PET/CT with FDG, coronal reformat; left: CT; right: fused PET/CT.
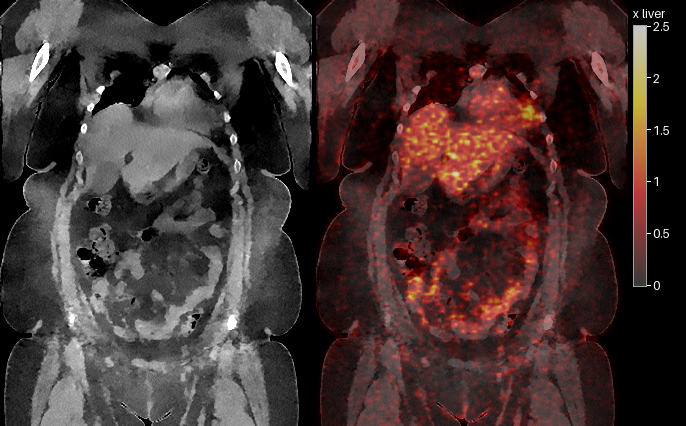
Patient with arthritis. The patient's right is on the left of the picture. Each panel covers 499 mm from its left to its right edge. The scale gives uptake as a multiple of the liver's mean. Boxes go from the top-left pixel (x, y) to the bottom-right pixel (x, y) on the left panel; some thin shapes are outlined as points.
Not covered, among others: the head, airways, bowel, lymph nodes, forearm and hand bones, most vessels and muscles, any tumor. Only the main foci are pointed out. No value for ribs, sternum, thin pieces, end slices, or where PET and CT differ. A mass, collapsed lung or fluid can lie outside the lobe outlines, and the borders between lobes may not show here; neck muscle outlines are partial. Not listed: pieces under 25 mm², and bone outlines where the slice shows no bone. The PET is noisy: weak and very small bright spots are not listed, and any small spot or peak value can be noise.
The plane lies in the front part of the trunk.
On this slice:
Gallbladder: (91, 162) to (118, 193); mean uptake 0.4 times the liver's
Liver: (86, 102) to (205, 186); here 1.0 times the whole liver's mean
Right middle lobe: (91, 76) to (146, 110); mean uptake 0.3 times the liver's
Left upper lobe: outline (193, 72) (197, 72) (207, 82) (207, 86) (213, 91) (213, 94) (210, 94) (209, 91) (193, 78) (191, 75)
Right upper lobe: (119, 67) to (140, 81)
Stomach: outline (193, 147) (198, 152) (198, 158) (193, 169) (178, 184) (166, 190) (166, 181) (174, 178) (179, 160) and (129, 182) to (155, 201); mean uptake 0.6 times the liver's
Myocardium: (208, 112) to (212, 116); peak uptake 2.0 times the liver's mean
Right atrium: (143, 91) to (154, 105)
Right ventricle: (154, 80) to (208, 131); mean uptake 0.7 times the liver's
Left iliopsoas: (208, 324) to (219, 341)
Left ilium: (227, 314) to (237, 329)
Right ilium: (67, 312) to (73, 324)
Left humerus: (275, 49) to (291, 83); mean uptake 0.5 times the liver's
Right humerus: (30, 39) to (48, 79); mean uptake 0.4 times the liver's
Right ribs: (96, 85) to (103, 93) and (87, 104) to (93, 111) and (80, 124) to (85, 133) and (76, 151) to (81, 160)
Left ribs: (200, 74) to (206, 76) and (214, 91) to (219, 98) and (224, 112) to (229, 121) and (230, 135) to (235, 144) and (235, 160) to (240, 171)